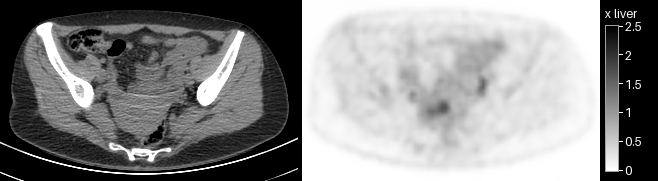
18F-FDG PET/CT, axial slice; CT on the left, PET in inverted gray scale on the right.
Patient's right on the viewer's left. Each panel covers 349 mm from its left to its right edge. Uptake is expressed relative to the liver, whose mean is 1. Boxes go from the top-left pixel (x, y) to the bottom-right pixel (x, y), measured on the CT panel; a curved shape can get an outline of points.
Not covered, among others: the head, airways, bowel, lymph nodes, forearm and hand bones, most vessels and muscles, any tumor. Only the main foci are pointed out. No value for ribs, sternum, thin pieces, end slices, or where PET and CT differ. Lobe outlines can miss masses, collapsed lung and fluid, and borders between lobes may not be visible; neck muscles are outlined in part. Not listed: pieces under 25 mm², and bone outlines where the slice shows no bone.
Pelvis.
[{"structure": "left external iliac vein", "location": "(183, 74) to (192, 85)"}, {"structure": "right external iliac vein", "location": "(97, 72) to (105, 80)"}, {"structure": "left gluteus maximus", "location": "outline (256, 93) (259, 95) (260, 111) (252, 121) (237, 129) (211, 135) (187, 148) (180, 147) (181, 139) (193, 127) (212, 116) (239, 108)", "uptake": "mean uptake 0.3 times the liver's"}, {"structure": "right gluteus maximus", "location": "outline (38, 93) (60, 113) (97, 129) (105, 139) (106, 146) (99, 146) (82, 136) (52, 125) (39, 109)", "uptake": "mean uptake 0.3 times the liver's"}, {"structure": "left gluteus medius", "location": "(215, 44) to (259, 110)", "uptake": "mean uptake 0.3 times the liver's"}, {"structure": "right gluteus medius", "location": "outline (29, 52) (74, 104) (74, 110) (59, 108) (36, 87) (25, 61)", "uptake": "mean uptake 0.3 times the liver's"}, {"structure": "left gluteus minimus", "location": "outline (244, 40) (250, 44) (245, 66) (231, 87) (224, 92) (223, 86) (236, 62) (239, 46)", "uptake": "mean uptake 0.2 times the liver's"}, {"structure": "right gluteus minimus", "location": "outline (37, 40) (47, 59) (64, 82) (65, 89) (40, 63) (36, 47)"}, {"structure": "left iliopsoas", "location": "outline (229, 36) (233, 37) (233, 42) (213, 73) (204, 80) (195, 77) (189, 69) (191, 59) (214, 54)", "uptake": "mean uptake 0.3 times the liver's"}, {"structure": "right iliopsoas", "location": "(58, 48) to (100, 80)", "uptake": "mean uptake 0.3 times the liver's"}, {"structure": "left ilium", "location": "outline (238, 31) (243, 35) (230, 72) (212, 101) (203, 105) (197, 97) (198, 88) (218, 69)", "uptake": "mean uptake 0.5 times the liver's"}, {"structure": "right ilium", "location": "outline (47, 22) (51, 24) (50, 36) (64, 66) (91, 87) (92, 97) (88, 107) (76, 102) (65, 80) (48, 57) (44, 41) (36, 32) (39, 25)", "uptake": "mean uptake 0.6 times the liver's"}, {"structure": "sacrum", "location": "outline (110, 143) (127, 150) (146, 149) (157, 151) (165, 148) (169, 148) (169, 150) (159, 151) (152, 160) (148, 159) (148, 155) (137, 154) (133, 156) (133, 159) (130, 159) (125, 150) (110, 148)"}]